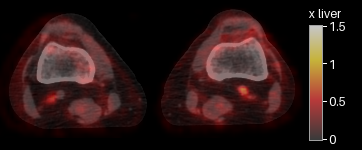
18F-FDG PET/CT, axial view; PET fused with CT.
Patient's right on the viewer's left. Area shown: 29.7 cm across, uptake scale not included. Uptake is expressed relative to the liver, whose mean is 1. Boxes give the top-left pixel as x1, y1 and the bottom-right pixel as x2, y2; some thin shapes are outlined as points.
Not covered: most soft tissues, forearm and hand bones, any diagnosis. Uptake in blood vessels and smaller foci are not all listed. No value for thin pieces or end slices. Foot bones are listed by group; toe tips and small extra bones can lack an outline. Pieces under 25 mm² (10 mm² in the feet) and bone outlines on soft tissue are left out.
The slice passes through the thighs.
On this slice:
Left femur: x1=206 y1=37 x2=267 y2=80; mean uptake 0.1 times the liver's
Right femur: x1=37 y1=42 x2=95 y2=83; mean uptake 0.1 times the liver's